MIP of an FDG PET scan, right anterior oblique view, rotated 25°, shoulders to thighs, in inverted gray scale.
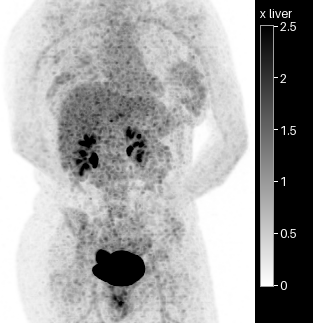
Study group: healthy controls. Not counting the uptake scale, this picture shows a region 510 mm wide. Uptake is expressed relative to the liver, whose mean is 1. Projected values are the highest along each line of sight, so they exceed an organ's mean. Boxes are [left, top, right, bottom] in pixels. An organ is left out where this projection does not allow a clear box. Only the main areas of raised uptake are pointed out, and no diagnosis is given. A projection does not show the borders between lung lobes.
[{"structure": "liver", "location": "[56, 82, 160, 176]", "uptake": "around 1.4 on the scale as projected"}, {"structure": "left kidney", "location": "[119, 118, 153, 170]", "uptake": "peak above the display maximum of 2.5 x liver"}, {"structure": "right kidney", "location": "[66, 128, 104, 181]", "uptake": "peak above the display maximum of 2.5 x liver"}, {"structure": "bladder", "location": "[91, 251, 146, 288]", "uptake": "peak above the display maximum of 2.5 x liver"}]
Further increased uptake at [112, 294, 124, 307] (peak above the display maximum of 2.5 x liver) lies outside the named organs, though on this projection it may overlap them. There is also increased uptake at [115, 249, 143, 260] and [95, 248, 109, 256] on this projection (brightest of these: peak above the display maximum of 2.5 x liver).